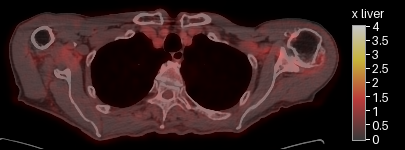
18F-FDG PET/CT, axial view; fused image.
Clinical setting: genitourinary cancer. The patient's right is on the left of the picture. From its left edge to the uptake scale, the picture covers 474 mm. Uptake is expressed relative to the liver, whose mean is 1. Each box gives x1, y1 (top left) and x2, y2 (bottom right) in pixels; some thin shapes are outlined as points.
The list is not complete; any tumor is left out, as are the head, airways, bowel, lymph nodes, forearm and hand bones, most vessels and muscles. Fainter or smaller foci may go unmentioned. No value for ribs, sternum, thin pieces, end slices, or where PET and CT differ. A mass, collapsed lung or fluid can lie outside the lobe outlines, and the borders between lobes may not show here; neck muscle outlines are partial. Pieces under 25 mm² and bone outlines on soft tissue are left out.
Thoracic level.
Left upper lobe x1=182 y1=35 x2=249 y2=109: mean uptake 0.2 times the liver's. Right upper lobe x1=92 y1=34 x2=169 y2=105: mean uptake 0.1 times the liver's. Left deep back muscles, x1=168 y1=107 x2=189 y2=121, mean uptake 0.5 times the liver's. Right deep back muscles x1=138 y1=105 x2=162 y2=120: mean uptake 0.5 times the liver's. The left clavicle is at x1=181 y1=14 x2=211 y2=27, mean uptake 0.4 times the liver's. Right clavicle x1=133 y1=13 x2=162 y2=24: mean uptake 0.4 times the liver's. The left humerus is at x1=286 y1=28 x2=323 y2=67, mean uptake 0.3 times the liver's. The right humerus is at x1=31 y1=26 x2=54 y2=49, mean uptake 0.2 times the liver's. Left scapula outline 281,47 286,49 291,60 298,66 298,70 283,71 278,74 266,97 246,113 240,127 237,128 244,113 269,89: mean uptake 0.6 times the liver's. Right scapula: outline 65,68 68,68 70,72 71,98 82,115 96,126 99,135 97,135 94,126 83,119 72,103 67,81 55,75 56,69 63,70. The vertebrae (parts of two levels) are at x1=160 y1=65 x2=182 y2=86 and outline 159,84 178,88 178,97 185,102 188,109 184,110 178,104 174,104 166,112 164,119 163,109 158,104 147,101 157,95, mean uptake 0.6 times the liver's. The right ribs are at x1=115 y1=31 x2=134 y2=39 and x1=86 y1=51 x2=95 y2=65 and x1=151 y1=82 x2=156 y2=91 and x1=88 y1=87 x2=95 y2=97 and x1=97 y1=105 x2=109 y2=112. The left ribs are at x1=208 y1=33 x2=227 y2=44 and x1=248 y1=55 x2=256 y2=68 and outline 182,86 186,94 201,107 230,114 222,119 212,119 204,112 190,107 181,96 and x1=239 y1=91 x2=248 y2=104.